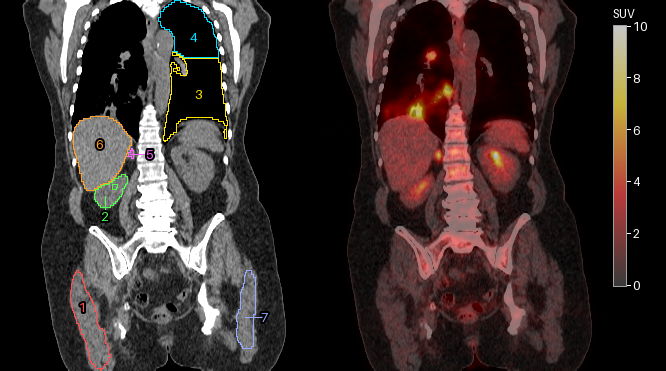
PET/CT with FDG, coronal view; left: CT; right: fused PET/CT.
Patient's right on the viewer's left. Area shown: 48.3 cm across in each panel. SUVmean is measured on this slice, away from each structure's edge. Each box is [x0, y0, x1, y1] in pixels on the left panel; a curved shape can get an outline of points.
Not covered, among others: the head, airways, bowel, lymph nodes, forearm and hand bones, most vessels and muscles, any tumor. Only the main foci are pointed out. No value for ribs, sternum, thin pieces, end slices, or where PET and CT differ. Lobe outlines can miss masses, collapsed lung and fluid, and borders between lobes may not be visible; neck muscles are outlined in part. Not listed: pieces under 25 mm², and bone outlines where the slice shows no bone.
The plane lies in the middle of the trunk.
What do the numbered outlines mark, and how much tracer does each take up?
1: right gluteus maximus, mean SUV 0.7
2: right kidney, mean SUV 2.6
3: lower lobe of the left lung, mean SUV 0.4
4: upper lobe of the left lung, mean SUV 0.3
5: right adrenal, no mean, as the focus overlaps it
6: liver, mean SUV 2.0
7: left gluteus maximus, mean SUV 0.7
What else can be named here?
Left kidney: [171, 144, 213, 192]; mean SUV 2.3
Lower lobe of the right lung: [74, 37, 122, 108] and [122, 112, 139, 140] and [71, 120, 78, 126] and [139, 105, 141, 108]; mean SUV 0.5
Upper lobe of the right lung: [88, 2, 144, 46]; mean SUV 0.4
Spleen: [179, 120, 223, 151]; mean SUV 2.4
Aorta: [154, 30, 173, 113]; mean SUV 1.4
Pulmonary artery: [175, 58, 184, 68]
Left gluteus medius: [210, 221, 241, 284]; mean SUV 0.7
Right gluteus medius: [83, 234, 110, 289]; mean SUV 0.7
Left psoas muscle: outline 166,163 187,197 190,212 189,231 186,231 180,224 179,214 175,207 175,195 172,192 169,176 165,170; mean SUV 0.9
Left iliacus muscle: [193, 225, 206, 243]
Right psoas muscle: [118, 171, 136, 229]; mean SUV 0.7
Right iliacus muscle: [104, 232, 117, 243]
Left iliac bone: outline 216,214 222,214 223,218 206,240 204,245 204,265 206,267 203,274 199,273 189,265 191,249 202,241; mean SUV 2.0
Left pelvic bone: [198, 281, 218, 334]; mean SUV 1.5
Right iliac bone: outline 93,225 106,236 111,244 119,249 127,268 127,273 120,278 116,278 112,271 111,257 107,247 96,235 89,231; mean SUV 2.1
Right ischium: [114, 322, 125, 338]
Right pelvic bone: [123, 302, 129, 310]
Sacrum: [119, 230, 187, 269]; mean SUV 2.4
Left scapula: outline 213,0 215,2 226,2 231,11 231,21 236,30 239,43 239,65 236,81 234,80 234,49 229,24 226,15 214,8; mean SUV 1.2
Right scapula: outline 65,0 89,1 85,5 79,6 75,11 66,45 64,81 61,76 61,52 64,42; mean SUV 1.3
Vertebrae (parts of 10 levels): [142, 0, 159, 10] and [146, 11, 157, 16] and [146, 107, 152, 110] and [140, 111, 157, 125] and [139, 127, 159, 141] and [137, 144, 163, 160] and [138, 163, 166, 181] and [137, 182, 169, 199] and [136, 199, 174, 216] and [138, 215, 174, 229]; mean SUV 2.4
Right ribs: [109, 0, 120, 3] and [135, 0, 140, 6] and [92, 9, 97, 16] and [84, 22, 88, 29] and [81, 37, 84, 44] and [78, 51, 82, 57] and [76, 67, 80, 74] and [73, 84, 77, 93] and [70, 105, 73, 115] and [68, 131, 70, 140] and [72, 157, 75, 166]
Left ribs: [183, 0, 189, 1] and [203, 7, 209, 12] and [214, 21, 218, 27] and [217, 34, 220, 40] and [219, 47, 223, 55] and [222, 64, 225, 72] and [223, 82, 225, 91] and [226, 103, 228, 113] and [228, 129, 230, 138] and [224, 156, 226, 164]
On PET there is increased uptake at [182, 150, 198, 168], in or next to the left kidney (peak above the display maximum of SUV 10). Increased uptake in or close to the right kidney lies at [108, 182, 120, 194]; SUV up to 5.8 here.
An area of increased uptake lies in the right lung field, covering [100, 81, 149, 121]; SUV up to 8.8 here. A focus of increased uptake lies at the edge of the right adrenal, at [129, 150, 135, 160]; SUV up to 7.0 here. Focal uptake in the right lung field, in or next to the lower lobe of the right lung, at [119, 49, 130, 61]: SUV up to 5.6 here. There is a focus of increased uptake in the right lung field, in or next to the lower lobe of the right lung (SUV up to 4.1 here), at [78, 105, 85, 111]. There is a focus of increased uptake in the chest, near the midline (SUV up to 3.0 here), at [150, 28, 153, 31].